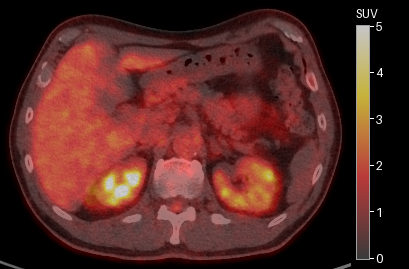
PET/CT with FDG, transverse slice; fused image.
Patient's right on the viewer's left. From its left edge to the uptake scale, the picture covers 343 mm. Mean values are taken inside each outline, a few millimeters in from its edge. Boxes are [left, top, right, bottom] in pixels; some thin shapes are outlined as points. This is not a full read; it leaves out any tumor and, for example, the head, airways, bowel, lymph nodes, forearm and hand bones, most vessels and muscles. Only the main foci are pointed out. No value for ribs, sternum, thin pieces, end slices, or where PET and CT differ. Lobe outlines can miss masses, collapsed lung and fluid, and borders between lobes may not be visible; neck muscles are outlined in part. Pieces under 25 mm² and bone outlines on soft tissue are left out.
Abdomen.
| Structure | Location | Uptake |
|---|---|---|
| left adrenal gland | [210, 136, 230, 155] | - |
| right adrenal gland | [133, 144, 152, 154] | - |
| left kidney | [213, 158, 273, 211] | SUVmean 2.4, above the liver |
| right kidney | [97, 158, 145, 206] | SUVmean 4.0, well above the liver |
| liver | [31, 35, 187, 211] | SUVmean 1.8 |
| pancreas | [177, 84, 239, 137] | SUVmean 1.1, below the liver |
| spleen | [287, 141, 316, 203] | - |
| stomach | [140, 44, 261, 123] | SUVmean 0.8, below the liver |
| aorta | [173, 130, 201, 155] | SUVmean 1.7, similar to the liver |
| inferior vena cava | [139, 123, 167, 143] | SUVmean 1.5, below the liver |
| portal and splenic vein | [117, 106, 164, 120] and [234, 143, 252, 152] | - |
| left deep back muscles | [182, 218, 263, 248] | SUVmean 0.6 |
| right deep back muscles | [88, 218, 169, 246] | SUVmean 0.6 |
| vertebrae (parts of two levels) | [155, 158, 202, 183] and [159, 206, 165, 213] and outline 164,212 174,215 190,212 192,215 191,219 184,220 178,227 177,243 170,240 173,235 171,222 160,218 | SUVmean 1.3 |
| right ribs | [38, 79, 46, 86] and [25, 108, 32, 122] and [25, 155, 32, 171] and [53, 207, 70, 219] and [124, 214, 141, 221] | - |
| left ribs | [306, 73, 317, 90] and [319, 115, 325, 129] and [313, 165, 321, 183] and [211, 214, 228, 223] and [268, 215, 284, 226] | - |
On PET there is increased uptake at [105, 173, 138, 201], in or next to the right kidney (peak above SUV 5, the top of the scale).